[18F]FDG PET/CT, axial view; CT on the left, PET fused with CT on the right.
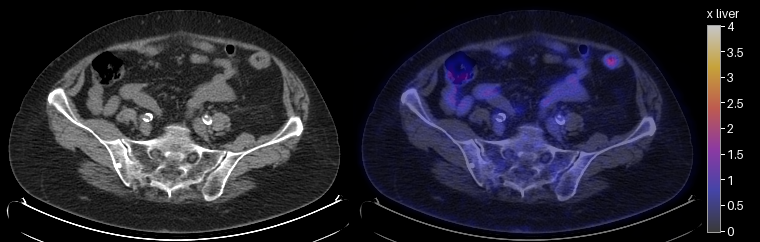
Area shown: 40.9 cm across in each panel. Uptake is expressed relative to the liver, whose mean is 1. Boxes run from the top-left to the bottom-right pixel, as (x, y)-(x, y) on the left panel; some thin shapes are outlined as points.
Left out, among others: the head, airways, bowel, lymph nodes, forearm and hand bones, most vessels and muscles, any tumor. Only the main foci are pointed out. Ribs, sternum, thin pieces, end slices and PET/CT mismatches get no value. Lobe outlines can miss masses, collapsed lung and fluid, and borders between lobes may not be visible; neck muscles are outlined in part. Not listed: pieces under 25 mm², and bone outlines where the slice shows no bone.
Pelvis.
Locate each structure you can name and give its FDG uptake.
Outlined structures:
Left iliac artery: (202, 115)-(211, 124)
Right iliac artery: (141, 113)-(151, 121)
Left iliac vein: (192, 118)-(208, 135)
Right iliac vein: (139, 122)-(150, 132)
Left paraspinal muscles: (174, 191)-(197, 202)
Right paraspinal muscles: (144, 188)-(163, 201)
Left gluteus maximus: (225, 179)-(252, 197); about 0.2 x liver
Right gluteus maximus: (79, 162)-(123, 194); about 0.2 x liver
Left gluteus medius: (232, 138)-(295, 178); about 0.2 x liver
Right gluteus medius: outline (50, 111) (54, 111) (69, 125) (91, 138) (108, 154) (111, 164) (103, 165) (80, 150) (60, 144) (50, 127); about 0.3 x liver
Left iliacus muscle: (228, 134)-(271, 150); about 0.3 x liver
Left psoas muscle: (211, 113)-(229, 131); about 0.3 x liver
Right iliacus muscle: (80, 118)-(121, 139); about 0.3 x liver
Right psoas muscle: (117, 109)-(137, 124); about 0.3 x liver
Left iliac bone: outline (293, 117) (301, 122) (298, 135) (245, 154) (232, 168) (222, 192) (212, 200) (205, 199) (202, 190) (207, 179) (228, 152) (247, 151) (270, 141); about 0.5 x liver
Right iliac bone: outline (57, 89) (63, 91) (71, 112) (81, 123) (106, 140) (123, 141) (126, 155) (133, 163) (135, 174) (132, 184) (127, 186) (123, 182) (109, 151) (91, 132) (73, 123) (49, 102) (50, 93); about 0.5 x liver
Sacrum: (125, 126)-(224, 196); about 0.5 x liver